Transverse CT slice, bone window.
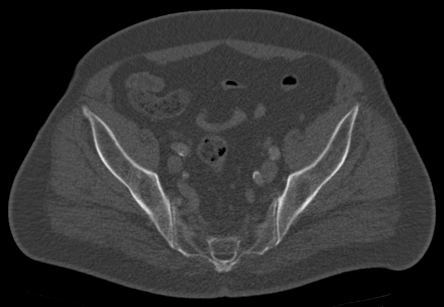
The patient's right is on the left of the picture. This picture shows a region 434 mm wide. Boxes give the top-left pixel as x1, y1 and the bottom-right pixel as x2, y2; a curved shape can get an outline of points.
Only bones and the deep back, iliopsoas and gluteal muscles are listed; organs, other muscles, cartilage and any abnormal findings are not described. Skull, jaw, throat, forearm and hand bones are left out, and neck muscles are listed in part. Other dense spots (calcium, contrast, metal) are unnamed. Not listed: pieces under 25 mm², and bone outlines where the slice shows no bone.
The slice passes through the pelvis.
Left ilium at outline 355,104 359,104 359,110 345,162 297,215 277,245 278,198 286,188 289,175 320,153 337,124. The right ilium is at outline 83,106 107,124 122,148 137,163 156,174 170,203 171,240 160,234 129,190 100,159. Sacrum at outline 275,200 276,240 273,246 262,254 246,252 228,271 217,271 205,257 188,257 175,248 172,206 187,227 185,229 191,233 190,240 195,249 205,252 211,237 234,237 245,252 257,242 258,230 268,220 269,207. Left gluteus maximus at x1=268 y1=209 x2=395 y2=266. Right gluteus maximus: x1=48 y1=201 x2=178 y2=268. The left gluteus medius is at x1=317 y1=122 x2=393 y2=211. The right gluteus medius is at x1=53 y1=125 x2=122 y2=206. Left gluteus minimus at outline 361,113 369,113 378,123 352,171 324,192 322,187 341,168 353,148 356,119. Right gluteus minimus: outline 77,115 86,125 96,154 121,182 127,195 108,186 91,168 71,131 71,119. Left iliopsoas at x1=284 y1=101 x2=350 y2=166. Right iliopsoas at x1=93 y1=105 x2=158 y2=166.